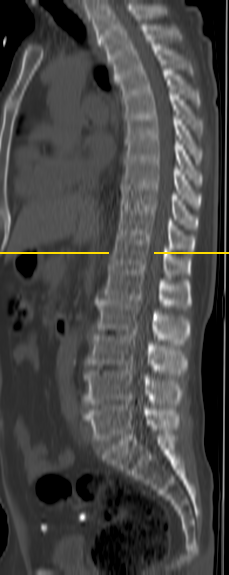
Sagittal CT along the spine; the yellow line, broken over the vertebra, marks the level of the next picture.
The slice is at T12.
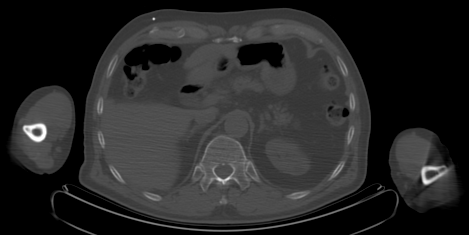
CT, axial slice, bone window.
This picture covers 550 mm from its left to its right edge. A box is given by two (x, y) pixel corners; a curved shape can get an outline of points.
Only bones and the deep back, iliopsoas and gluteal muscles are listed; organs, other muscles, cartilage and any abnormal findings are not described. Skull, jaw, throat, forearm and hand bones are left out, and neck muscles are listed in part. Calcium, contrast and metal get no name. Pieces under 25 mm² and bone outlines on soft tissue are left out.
T12 vertebra: (200, 135)-(249, 191). Left 7th rib at (337, 57)-(347, 76). Left 8th rib at (349, 94)-(354, 110). Left 9th rib: (347, 127)-(353, 143). The left 10th rib is at (329, 162)-(343, 179). Left 11th rib: (287, 191)-(308, 198). Left 12th rib at (246, 161)-(258, 180). Right 7th rib: (107, 57)-(116, 76). The right 8th rib is at (97, 98)-(102, 114). Right 9th rib at (98, 131)-(104, 148). Right 10th rib at (109, 166)-(123, 183). The right 11th rib is at (144, 192)-(161, 200). The right 12th rib is at (194, 166)-(201, 176). Left humerus: (421, 165)-(446, 184). Right humerus: (23, 121)-(47, 142). Left deep back muscles at (230, 187)-(283, 211). Right deep back muscles: (167, 188)-(218, 211).